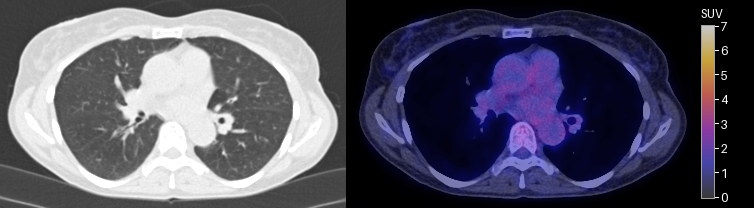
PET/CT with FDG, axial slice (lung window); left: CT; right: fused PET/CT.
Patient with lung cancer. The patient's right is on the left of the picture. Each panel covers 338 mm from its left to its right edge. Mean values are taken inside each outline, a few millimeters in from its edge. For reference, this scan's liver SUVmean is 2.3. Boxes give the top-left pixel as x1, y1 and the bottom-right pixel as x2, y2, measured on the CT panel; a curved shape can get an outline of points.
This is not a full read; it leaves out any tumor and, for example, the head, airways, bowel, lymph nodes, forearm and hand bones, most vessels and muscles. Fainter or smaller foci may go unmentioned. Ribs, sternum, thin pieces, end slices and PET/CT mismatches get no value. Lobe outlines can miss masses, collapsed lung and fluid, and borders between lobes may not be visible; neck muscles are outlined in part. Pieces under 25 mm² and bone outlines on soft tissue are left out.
Thoracic level.
Left lower lobe, x1=194 y1=109 x2=291 y2=180, SUVmean 0.4, well below the liver. Right lower lobe x1=58 y1=113 x2=163 y2=179: SUVmean 0.5, well below the liver. Right middle lobe, x1=66 y1=83 x2=128 y2=117, SUVmean 0.4, well below the liver. Left upper lobe x1=186 y1=36 x2=293 y2=114: SUVmean 0.4, well below the liver. Right upper lobe, outline 132,36 149,40 182,40 174,48 157,52 145,61 137,88 124,89 96,82 74,86 66,96 65,109 69,117 58,122 54,96 63,70 92,47 112,40 128,40, SUVmean 0.4, well below the liver. Left atrium: x1=172 y1=96 x2=191 y2=111. Aorta, x1=144 y1=55 x2=180 y2=91 and x1=189 y1=120 x2=214 y2=146, SUVmean 1.8, below the liver. Pulmonary artery, x1=181 y1=50 x2=208 y2=85 and x1=129 y1=104 x2=140 y2=112, SUVmean 1.8, below the liver. Left deep back muscles, x1=177 y1=169 x2=206 y2=188, SUVmean 0.9. Right deep back muscles, x1=140 y1=169 x2=168 y2=188, SUVmean 0.8. The left scapula is at x1=290 y1=120 x2=320 y2=150. The right scapula is at x1=25 y1=114 x2=53 y2=142. Sternum at x1=152 y1=28 x2=182 y2=37. Vertebrae (parts of two levels), outline 167,123 176,123 182,129 185,138 183,154 202,166 200,174 190,165 174,169 158,165 144,174 143,167 155,158 177,160 183,156 176,146 169,146 161,152 160,133 and x1=169 y1=173 x2=174 y2=186, SUVmean 2.0. Right ribs at x1=58 y1=55 x2=77 y2=71 and x1=47 y1=87 x2=54 y2=102 and x1=54 y1=121 x2=60 y2=143 and x1=81 y1=169 x2=126 y2=186. Left ribs at x1=274 y1=64 x2=290 y2=80 and x1=294 y1=103 x2=299 y2=119 and x1=278 y1=135 x2=290 y2=157 and x1=221 y1=173 x2=260 y2=186.